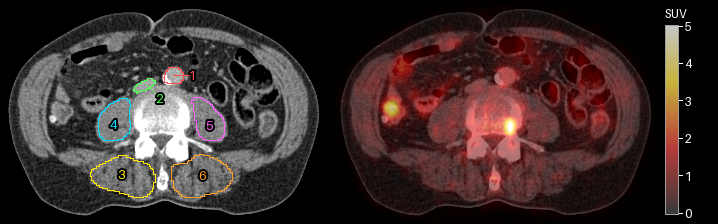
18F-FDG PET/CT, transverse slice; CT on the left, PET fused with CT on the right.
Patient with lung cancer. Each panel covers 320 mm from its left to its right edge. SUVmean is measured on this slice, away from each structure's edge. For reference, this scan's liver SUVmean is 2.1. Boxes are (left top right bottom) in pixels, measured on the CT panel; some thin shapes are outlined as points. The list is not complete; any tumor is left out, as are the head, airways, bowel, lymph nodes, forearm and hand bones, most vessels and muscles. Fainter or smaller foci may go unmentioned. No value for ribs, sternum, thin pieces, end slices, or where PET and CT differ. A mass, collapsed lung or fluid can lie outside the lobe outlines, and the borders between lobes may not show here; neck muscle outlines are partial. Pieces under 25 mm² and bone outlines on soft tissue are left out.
Abdomen.
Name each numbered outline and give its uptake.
1: aorta, SUVmean 1.4, below the liver
2: inferior vena cava
3: right deep back muscles, SUVmean 0.6
4: right psoas, SUVmean 0.8
5: left psoas, SUVmean 0.7
6: left deep back muscles, SUVmean 0.6
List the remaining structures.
Vertebrae (parts of two levels): (134 100 211 159) and (114 142 127 147) and (166 146 181 161) and (142 148 153 156) and (157 169 168 188); SUVmean 1.7 away from the focus
Focal uptake in the spine, at (175 121 180 132): peak above SUV 5, the top of the scale.
Further areas of uptake in the abdomen or pelvis: (57 106 62 110); peak SUV 4.3 in this picture.